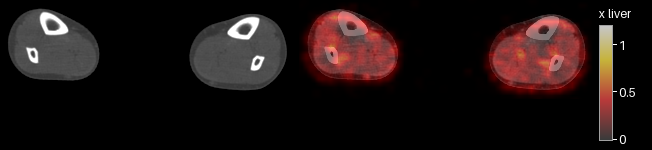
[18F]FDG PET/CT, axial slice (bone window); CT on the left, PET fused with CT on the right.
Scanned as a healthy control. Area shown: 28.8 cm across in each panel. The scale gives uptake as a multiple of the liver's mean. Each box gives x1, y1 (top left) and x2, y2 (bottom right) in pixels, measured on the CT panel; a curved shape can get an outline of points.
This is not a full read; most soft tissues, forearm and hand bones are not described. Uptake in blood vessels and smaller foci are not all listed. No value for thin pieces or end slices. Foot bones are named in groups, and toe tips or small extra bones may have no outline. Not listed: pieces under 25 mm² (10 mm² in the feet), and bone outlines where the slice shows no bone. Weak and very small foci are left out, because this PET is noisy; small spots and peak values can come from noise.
The slice passes through the lower legs.
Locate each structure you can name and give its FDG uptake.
Left fibula: x1=250 y1=55 x2=264 y2=71. Right fibula at x1=26 y1=47 x2=38 y2=63. The left tibia is at x1=227 y1=16 x2=259 y2=40, mean uptake 0.2 times the liver's. Right tibia x1=39 y1=11 x2=68 y2=36: mean uptake 0.2 times the liver's.